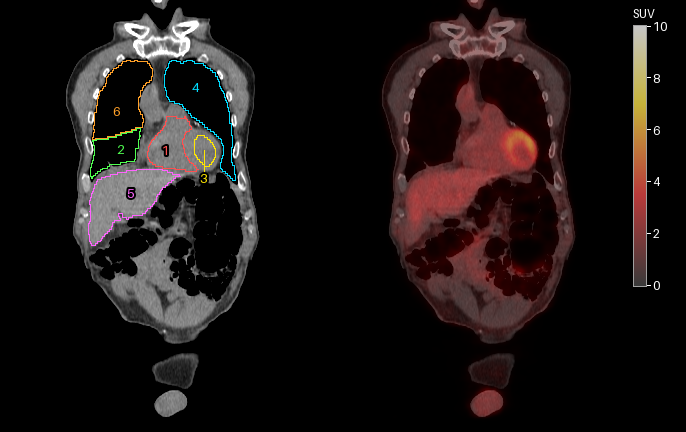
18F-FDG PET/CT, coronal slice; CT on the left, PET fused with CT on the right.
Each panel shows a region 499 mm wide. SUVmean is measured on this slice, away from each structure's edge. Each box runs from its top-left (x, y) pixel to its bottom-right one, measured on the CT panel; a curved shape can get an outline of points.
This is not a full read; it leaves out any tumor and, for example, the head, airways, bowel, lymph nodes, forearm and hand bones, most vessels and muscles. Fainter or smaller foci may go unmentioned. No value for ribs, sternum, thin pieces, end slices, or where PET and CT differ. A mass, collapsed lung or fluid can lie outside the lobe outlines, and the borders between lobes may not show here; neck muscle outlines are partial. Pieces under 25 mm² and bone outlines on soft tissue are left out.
The plane lies in the front part of the trunk.
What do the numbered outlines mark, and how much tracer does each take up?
1: right ventricle, mean SUV 2.0
2: middle lobe of the right lung, mean SUV 0.4
3: left ventricle, mean SUV 3.2
4: upper lobe of the left lung, mean SUV 0.4
5: liver, mean SUV 2.3
6: upper lobe of the right lung, mean SUV 0.4
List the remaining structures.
Heart muscle: (183, 128) to (221, 169); mean SUV 3.7
Right atrium: (138, 140) to (147, 155)
Aorta: (141, 86) to (160, 120); mean SUV 1.8
Pulmonary artery: (165, 104) to (185, 117); mean SUV 1.9
Left clavicle: (172, 21) to (197, 38); mean SUV 0.7
Right clavicle: (125, 23) to (148, 39); mean SUV 0.8
Sternum: (142, 35) to (179, 57)
Right ribs: (116, 56) to (123, 62) and (103, 68) to (108, 76) and (93, 90) to (98, 99) and (88, 112) to (93, 124) and (85, 139) to (92, 154)
Left ribs: (197, 54) to (207, 62) and (217, 72) to (221, 80) and (226, 93) to (231, 101) and (231, 116) to (235, 127) and (232, 144) to (238, 157) and (237, 172) to (245, 187)